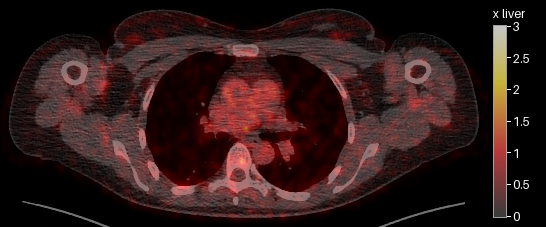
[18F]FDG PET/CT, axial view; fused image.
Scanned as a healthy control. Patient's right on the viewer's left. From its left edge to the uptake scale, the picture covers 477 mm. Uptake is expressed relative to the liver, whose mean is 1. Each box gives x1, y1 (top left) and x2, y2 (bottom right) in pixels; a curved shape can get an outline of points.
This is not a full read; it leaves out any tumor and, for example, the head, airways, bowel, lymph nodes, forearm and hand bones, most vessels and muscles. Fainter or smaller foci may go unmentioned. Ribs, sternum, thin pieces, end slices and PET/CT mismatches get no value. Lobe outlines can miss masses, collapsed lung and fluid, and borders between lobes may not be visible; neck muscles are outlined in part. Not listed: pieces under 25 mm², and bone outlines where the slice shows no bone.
The slice passes through the chest.
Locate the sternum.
At x1=232 y1=44 x2=258 y2=55.
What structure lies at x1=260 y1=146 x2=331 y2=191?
Left lower lobe, mean uptake 0.3 times the liver's.
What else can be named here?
Left upper lobe: x1=269 y1=57 x2=346 y2=168; mean uptake 0.2 times the liver's
Left ribs: x1=328 y1=72 x2=345 y2=97 and x1=348 y1=124 x2=353 y2=141 and outline 253,166 273,188 294,193 308,193 307,197 302,200 289,199 277,194 273,189 268,189 252,173 and x1=328 y1=167 x2=339 y2=183
Left scapula: outline 371,143 377,144 374,154 363,161 349,184 334,192 333,190 336,186 343,185 353,176 366,148
Left humerus: x1=405 y1=60 x2=430 y2=83; mean uptake 0.3 times the liver's
Aorta: x1=221 y1=78 x2=251 y2=108 and x1=253 y1=141 x2=274 y2=163; mean uptake 0.9 times the liver's
Right humerus: x1=61 y1=61 x2=87 y2=84; mean uptake 0.3 times the liver's
Right ribs: x1=143 y1=86 x2=153 y2=109 and x1=140 y1=130 x2=145 y2=148 and x1=148 y1=163 x2=158 y2=178 and x1=172 y1=186 x2=195 y2=194
Vertebrae (parts of two levels): outline 236,144 242,144 248,150 248,175 265,187 265,194 253,186 234,191 220,185 209,191 209,184 225,177 226,158 and x1=232 y1=196 x2=238 y2=203; mean uptake 0.9 times the liver's
Pulmonary artery: x1=212 y1=79 x2=278 y2=131 and x1=283 y1=144 x2=291 y2=154; mean uptake 0.9 times the liver's
Right deep back muscles: x1=202 y1=187 x2=231 y2=203; mean uptake 0.3 times the liver's
Right lower lobe: x1=161 y1=140 x2=232 y2=185; mean uptake 0.3 times the liver's
Right upper lobe: x1=146 y1=52 x2=234 y2=170; mean uptake 0.2 times the liver's
Left deep back muscles: x1=240 y1=189 x2=268 y2=205; mean uptake 0.5 times the liver's
Right scapula: outline 115,140 123,145 137,177 147,186 147,189 142,188 136,182 130,164 122,156 115,153 113,146